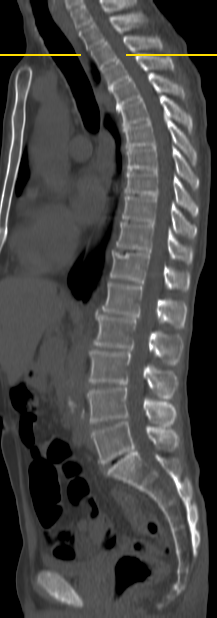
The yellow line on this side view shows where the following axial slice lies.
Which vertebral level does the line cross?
The slice is at T3.
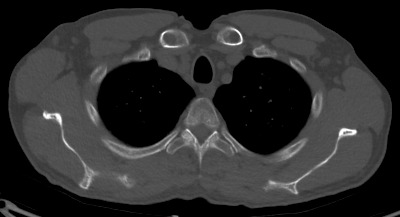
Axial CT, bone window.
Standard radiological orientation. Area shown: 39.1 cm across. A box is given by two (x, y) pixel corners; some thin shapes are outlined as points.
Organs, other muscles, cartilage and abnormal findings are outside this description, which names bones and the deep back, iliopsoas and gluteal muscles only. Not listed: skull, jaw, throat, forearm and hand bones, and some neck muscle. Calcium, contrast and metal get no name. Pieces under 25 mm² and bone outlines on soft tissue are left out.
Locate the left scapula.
Outline (342, 127) (352, 128) (356, 133) (339, 140) (333, 155) (298, 182) (297, 193) (284, 188) (265, 187) (269, 179) (292, 181) (322, 161) (332, 152) (338, 130).
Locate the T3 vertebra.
At (185, 98)-(218, 126).
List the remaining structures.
Right deep back muscles: (162, 148)-(194, 176)
Left clavicle: (219, 27)-(243, 46)
Left 1st rib: (253, 46)-(275, 57)
Right 3rd rib: (86, 103)-(98, 125)
Right clavicle: (158, 30)-(187, 48)
Right 4th rib: outline (178, 128) (181, 128) (180, 132) (164, 148) (135, 158) (112, 150) (104, 141) (129, 148) (144, 148) (161, 141)
Left deep back muscles: (204, 151)-(235, 178)
Left 2nd rib: (291, 60)-(305, 74)
Part of T4: (166, 129)-(233, 157)
Right scapula: outline (44, 111) (60, 113) (65, 139) (88, 165) (124, 173) (132, 180) (130, 185) (111, 175) (98, 175) (87, 188) (81, 187) (82, 165) (63, 142) (59, 125) (44, 118)
Left 3rd rib: (311, 94)-(321, 117)
Right 1st rib: (122, 49)-(149, 63)
Right 2nd rib: (90, 67)-(105, 85)
Left 4th rib: outline (303, 140) (301, 147) (291, 156) (280, 161) (269, 162) (265, 159) (271, 158) (275, 153) and (220, 126)-(259, 156)